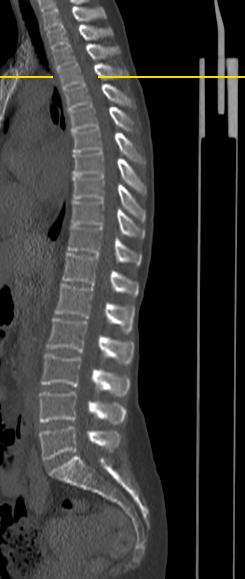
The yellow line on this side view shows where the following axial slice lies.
The slice is at T4.
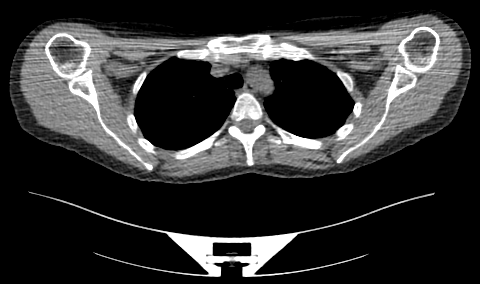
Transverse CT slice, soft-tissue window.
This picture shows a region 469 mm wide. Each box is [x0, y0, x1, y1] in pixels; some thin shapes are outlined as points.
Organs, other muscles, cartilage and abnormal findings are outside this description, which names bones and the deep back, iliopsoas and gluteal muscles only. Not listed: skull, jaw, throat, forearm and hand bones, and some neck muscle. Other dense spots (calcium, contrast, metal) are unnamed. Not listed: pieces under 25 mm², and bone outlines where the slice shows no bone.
| Structure | Location |
|---|---|
| T4 vertebra | [231, 94, 261, 119] and outline 262,128 264,128 263,133 253,140 250,148 250,156 252,157 252,164 250,164 244,143 241,139 231,135 230,130 238,131 244,136 253,136 256,131 |
| part of T5 | [214, 137, 226, 146] and [268, 136, 279, 142] and [256, 125, 263, 130] and [230, 127, 238, 130] |
| left 1st rib | [293, 51, 309, 59] |
| left 2nd rib | [337, 71, 352, 89] |
| left 3rd rib | [354, 103, 360, 115] |
| left 4th rib | [339, 123, 352, 138] |
| left 5th rib | outline 277,129 297,137 320,142 320,147 314,149 284,141 |
| right 2nd rib | [133, 73, 146, 92] |
| right 3rd rib | [128, 114, 135, 130] |
| right 4th rib | [139, 139, 153, 152] |
| right 5th rib | outline 216,133 218,134 206,149 202,149 186,158 176,158 176,154 180,151 187,150 |
| sternum | [212, 35, 267, 54] |
| left clavicle | [261, 42, 282, 57] |
| right clavicle | [210, 50, 219, 58] |
| left humerus | [398, 27, 439, 72] |
| right humerus | [45, 33, 90, 78] |
| left scapula | outline 398,65 415,75 414,84 390,102 383,121 374,133 338,161 344,152 365,139 382,118 |
| right scapula | outline 87,70 91,71 103,123 150,168 109,134 94,107 70,89 70,80 |
| left deep back muscles | [254, 139, 284, 159] |
| right deep back muscles | [213, 140, 244, 162] |